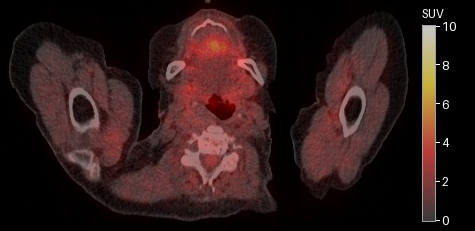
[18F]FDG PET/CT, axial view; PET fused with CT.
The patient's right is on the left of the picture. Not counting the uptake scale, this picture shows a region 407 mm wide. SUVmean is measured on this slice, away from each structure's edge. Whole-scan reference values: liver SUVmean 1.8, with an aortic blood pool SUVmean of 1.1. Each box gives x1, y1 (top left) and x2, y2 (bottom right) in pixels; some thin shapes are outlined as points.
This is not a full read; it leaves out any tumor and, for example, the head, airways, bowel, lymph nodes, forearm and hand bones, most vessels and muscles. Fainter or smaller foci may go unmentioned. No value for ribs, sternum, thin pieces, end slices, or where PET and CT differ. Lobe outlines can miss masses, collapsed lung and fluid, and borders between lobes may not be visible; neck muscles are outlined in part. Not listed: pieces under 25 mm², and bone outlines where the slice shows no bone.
Level of the middle cervical spine.
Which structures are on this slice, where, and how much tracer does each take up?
Structures:
- Left deep back muscles (part): x1=216 y1=172 x2=235 y2=194; SUVmean 1.5
- Right deep back muscles (part): x1=171 y1=169 x2=196 y2=193; SUVmean 1.3
- Right clavicle: x1=88 y1=161 x2=99 y2=177
- Left humerus: x1=339 y1=85 x2=365 y2=137; SUVmean 0.6
- Right humerus: x1=69 y1=86 x2=99 y2=133; SUVmean 0.5
- Right scapula: x1=67 y1=151 x2=90 y2=168
- Cervical vertebrae (parts of three levels): x1=208 y1=125 x2=221 y2=131 and x1=188 y1=132 x2=241 y2=151 and x1=199 y1=145 x2=210 y2=153 and outline 185,149 198,154 199,165 208,174 233,152 238,155 238,161 233,170 220,170 213,177 212,184 204,184 199,169 182,162; SUVmean 2.0
Increased uptake at the level of the middle of the neck, over 4 cm in front of the spine, near the midline covers x1=186 y1=34 x2=247 y2=83 (peak SUV 4.8 in this picture). Focal uptake at the level of the middle of the neck, right of the midline, in front of the spine, at x1=183 y1=83 x2=217 y2=113: peak SUV 3.7 in this picture. There is a focus of increased uptake at the level of the middle of the neck, left of the midline, in front of the spine (peak SUV 3.3 in this picture), at x1=221 y1=87 x2=242 y2=108.